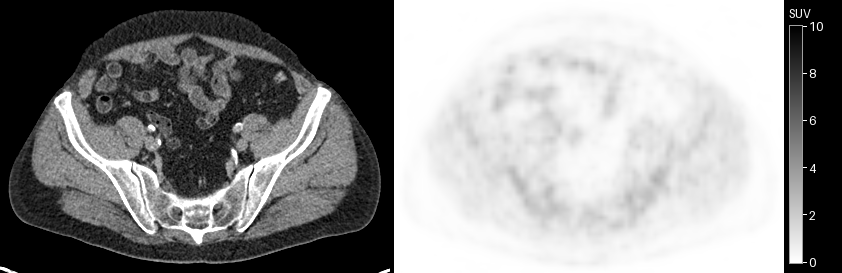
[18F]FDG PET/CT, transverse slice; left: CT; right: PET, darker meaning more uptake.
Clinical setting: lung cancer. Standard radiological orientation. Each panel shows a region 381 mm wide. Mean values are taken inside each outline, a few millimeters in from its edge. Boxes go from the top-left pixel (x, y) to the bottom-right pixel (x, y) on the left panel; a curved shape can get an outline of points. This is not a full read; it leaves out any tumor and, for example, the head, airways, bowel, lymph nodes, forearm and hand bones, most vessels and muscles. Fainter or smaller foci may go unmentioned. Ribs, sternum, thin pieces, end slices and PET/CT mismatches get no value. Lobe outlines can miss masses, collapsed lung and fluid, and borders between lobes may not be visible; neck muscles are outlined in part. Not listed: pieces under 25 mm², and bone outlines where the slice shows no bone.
Pelvic level.
Structures:
- Left iliac artery: (234, 123) to (242, 131)
- Right iliac artery: (147, 124) to (154, 131)
- Left iliac vein: (237, 136) to (246, 151)
- Right iliac vein: (144, 136) to (156, 149)
- Left deep back muscles: (212, 233) to (223, 239)
- Right deep back muscles: (163, 229) to (191, 242); SUVmean about 0.9
- Left gluteus maximus: (251, 190) to (339, 236); SUVmean about 0.7
- Right gluteus maximus: (58, 192) to (145, 240); SUVmean about 0.8
- Left gluteus medius: (275, 115) to (353, 195); SUVmean about 1.1
- Right gluteus medius: (32, 129) to (116, 199); SUVmean about 0.9
- Left gluteus minimus: outline (328, 103) (333, 104) (336, 114) (322, 143) (307, 159) (291, 165) (295, 156) (314, 137) (321, 112); SUVmean about 1.1
- Right gluteus minimus: outline (55, 113) (62, 120) (68, 139) (89, 165) (75, 159) (61, 145) (54, 123)
- Left iliopsoas: (243, 92) to (314, 157); SUVmean about 1.0
- Right iliopsoas: (77, 107) to (143, 159); SUVmean about 1.0
- Left ilium: outline (318, 87) (327, 89) (330, 99) (320, 112) (313, 137) (282, 167) (254, 219) (240, 231) (238, 224) (246, 211) (247, 189) (255, 164) (267, 156) (276, 155) (297, 137) (314, 106); SUVmean about 1.8
- Right ilium: outline (63, 92) (71, 93) (69, 103) (86, 142) (110, 160) (130, 161) (131, 172) (139, 181) (143, 206) (153, 223) (151, 232) (138, 225) (109, 175) (84, 157) (69, 139) (63, 115) (55, 105) (55, 98); SUVmean about 1.8
- Sacrum: outline (138, 164) (156, 175) (157, 186) (163, 192) (181, 200) (202, 200) (213, 195) (230, 186) (240, 170) (248, 169) (250, 174) (246, 180) (242, 215) (225, 228) (204, 232) (202, 240) (197, 243) (190, 232) (167, 228) (152, 219) (144, 200) (140, 176) (134, 171); SUVmean about 1.7